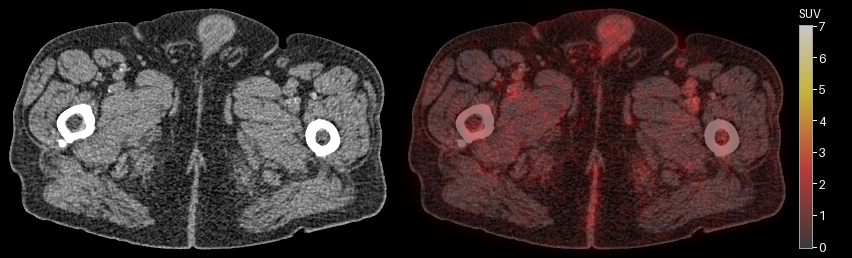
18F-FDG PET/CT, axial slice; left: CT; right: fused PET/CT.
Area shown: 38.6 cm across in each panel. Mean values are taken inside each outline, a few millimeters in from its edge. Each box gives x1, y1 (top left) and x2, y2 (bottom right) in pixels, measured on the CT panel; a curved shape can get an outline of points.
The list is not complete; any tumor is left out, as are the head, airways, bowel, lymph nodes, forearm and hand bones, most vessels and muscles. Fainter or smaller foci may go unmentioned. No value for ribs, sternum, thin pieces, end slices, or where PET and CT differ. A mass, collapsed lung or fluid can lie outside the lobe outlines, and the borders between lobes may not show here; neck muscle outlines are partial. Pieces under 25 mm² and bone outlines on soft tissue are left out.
Level of the upper thighs, below the pelvic bones.
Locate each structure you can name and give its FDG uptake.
On this slice:
- Left gluteus maximus: x1=245 y1=173 x2=346 y2=229; SUVmean 0.6
- Right gluteus maximus: x1=45 y1=158 x2=146 y2=225; SUVmean 0.7
- Left femur: x1=305 y1=119 x2=339 y2=156; SUVmean 1.1
- Right femur: x1=57 y1=104 x2=94 y2=146; SUVmean 1.2